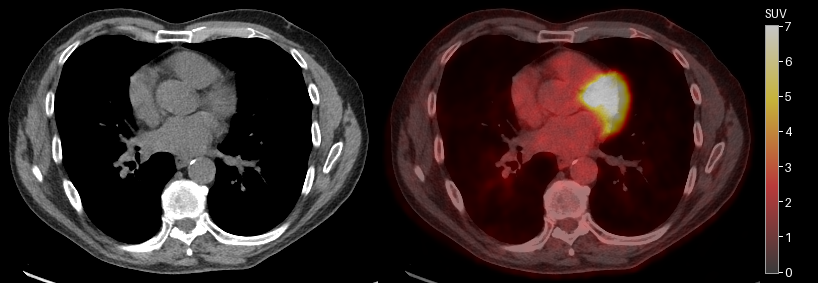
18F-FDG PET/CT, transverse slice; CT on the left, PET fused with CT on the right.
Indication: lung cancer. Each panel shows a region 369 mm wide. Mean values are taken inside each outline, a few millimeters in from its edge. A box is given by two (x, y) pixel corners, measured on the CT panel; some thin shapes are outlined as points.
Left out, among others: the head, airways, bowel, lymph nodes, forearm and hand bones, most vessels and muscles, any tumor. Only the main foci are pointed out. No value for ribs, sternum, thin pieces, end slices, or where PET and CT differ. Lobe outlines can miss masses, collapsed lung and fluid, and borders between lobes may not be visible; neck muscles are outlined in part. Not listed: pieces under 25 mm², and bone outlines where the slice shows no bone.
Chest.
Anatomy and uptake:
Lower lobe of the left lung: (209, 113)-(311, 235); mean SUV 0.6
Lower lobe of the right lung: (64, 152)-(174, 241); mean SUV 0.7
Middle lobe of the right lung: (55, 44)-(168, 158); mean SUV 0.5
Upper lobe of the left lung: (186, 38)-(311, 141); mean SUV 0.3
Upper lobe of the right lung: (87, 36)-(152, 49)
Heart muscle: (201, 82)-(237, 119); above the display maximum of SUV 7
Left atrium: (150, 113)-(214, 155); mean SUV 1.9
Right atrium: (126, 69)-(156, 120); mean SUV 1.8
Right ventricle: (167, 52)-(219, 89); mean SUV 2.0
Aorta: (156, 81)-(194, 112) and (189, 158)-(215, 183); mean SUV 1.9
Left paraspinal muscles: (194, 237)-(233, 258); mean SUV 0.8
Right paraspinal muscles: (156, 240)-(183, 260); mean SUV 0.8
Left scapula: (324, 143)-(341, 172)
Right scapula: (33, 167)-(41, 180)
Sternum: (155, 30)-(193, 41)
Vertebrae (parts of three levels): (163, 182)-(200, 222) and (194, 224)-(203, 231) and (171, 231)-(204, 243) and (187, 248)-(191, 254)
Right ribs: (59, 44)-(76, 64) and (46, 94)-(53, 117) and (53, 139)-(61, 164) and (64, 182)-(82, 213) and outline (164, 217) (169, 222) (170, 228) (158, 247) (145, 251) (121, 248) (142, 244) (158, 235) (162, 230)
Left ribs: (250, 29)-(268, 38) and (292, 51)-(307, 69) and (309, 86)-(318, 105) and (311, 124)-(319, 147) and (302, 169)-(312, 196) and outline (205, 213) (214, 225) (235, 236) (254, 237) (282, 230) (273, 239) (259, 244) (222, 242) (204, 225)